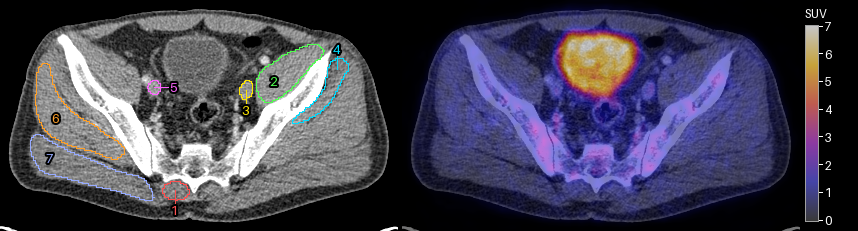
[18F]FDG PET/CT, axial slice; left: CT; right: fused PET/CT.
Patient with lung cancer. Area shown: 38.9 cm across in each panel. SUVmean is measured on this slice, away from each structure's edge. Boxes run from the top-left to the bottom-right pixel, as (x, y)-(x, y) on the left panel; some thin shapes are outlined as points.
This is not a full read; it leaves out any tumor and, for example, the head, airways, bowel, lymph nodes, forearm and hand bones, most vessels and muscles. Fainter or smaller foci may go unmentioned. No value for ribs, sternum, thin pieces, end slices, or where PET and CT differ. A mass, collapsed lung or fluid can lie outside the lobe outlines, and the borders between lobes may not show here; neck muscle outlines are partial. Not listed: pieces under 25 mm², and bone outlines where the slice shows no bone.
Pelvis.
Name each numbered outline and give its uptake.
1: right deep back muscles, SUVmean about 0.9
2: left iliopsoas, SUVmean about 0.8
3: left iliac vein
4: left gluteus minimus, SUVmean about 1.0
5: right iliac vein
6: right gluteus medius, SUVmean about 0.8
7: right gluteus maximus, SUVmean about 0.6
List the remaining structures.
Urinary bladder: (165, 37)-(226, 74); peak over SUV 7, where the scale ends
Left iliac artery: (259, 55)-(269, 63)
Right iliac artery: (142, 75)-(149, 83)
Left deep back muscles: (201, 183)-(223, 203); SUVmean about 0.8
Left gluteus maximus: (235, 151)-(368, 205); SUVmean about 0.6
Left gluteus medius: (276, 66)-(363, 157); SUVmean about 0.8
Right gluteus minimus: outline (55, 51) (63, 57) (75, 90) (100, 112) (106, 121) (104, 125) (76, 110) (59, 90) (50, 66) (51, 54); SUVmean about 0.9
Right iliopsoas: (78, 41)-(138, 100); SUVmean about 0.8
Left ilium: outline (330, 51) (323, 83) (315, 99) (281, 127) (254, 168) (242, 176) (245, 141) (265, 106) (294, 89) (310, 67); SUVmean about 1.6
Right ilium: outline (61, 35) (66, 35) (80, 52) (94, 79) (110, 94) (131, 106) (151, 147) (149, 173) (145, 174) (138, 167) (108, 118) (76, 90) (64, 47) (58, 40); SUVmean about 1.7
Sacrum: (147, 129)-(244, 191); SUVmean about 1.7
Increased uptake in or close to the urinary bladder lies at (158, 34)-(232, 93); peak over SUV 7, where the scale ends.